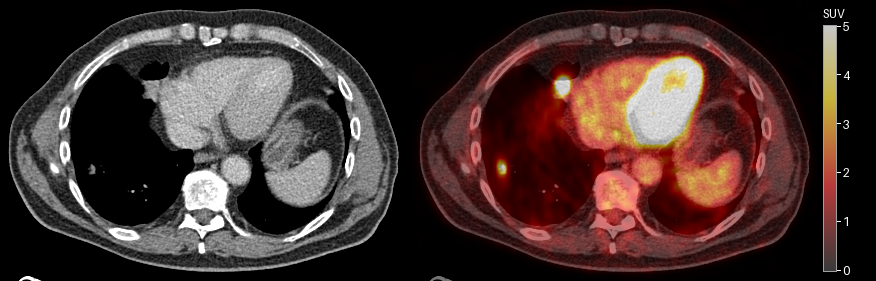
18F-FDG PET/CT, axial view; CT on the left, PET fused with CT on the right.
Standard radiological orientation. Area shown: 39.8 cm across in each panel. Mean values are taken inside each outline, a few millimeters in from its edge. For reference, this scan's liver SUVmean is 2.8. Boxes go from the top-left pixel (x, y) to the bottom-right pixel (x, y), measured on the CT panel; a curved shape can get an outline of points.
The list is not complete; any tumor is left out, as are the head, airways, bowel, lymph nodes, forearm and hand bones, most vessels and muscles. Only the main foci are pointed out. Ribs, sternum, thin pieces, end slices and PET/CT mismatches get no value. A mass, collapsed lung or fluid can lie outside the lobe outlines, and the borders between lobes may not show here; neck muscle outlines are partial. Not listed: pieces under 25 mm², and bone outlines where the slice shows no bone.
Level of the lung bases and upper abdomen.
Anatomy and uptake:
- Left lower lobe: outline (259, 144) (264, 181) (274, 198) (288, 206) (306, 207) (332, 192) (323, 208) (297, 228) (278, 234) (262, 231) (239, 209) (238, 198) (253, 177) (250, 152) and (336, 107) to (349, 143); SUVmean 1.0, well below the liver
- Right lower lobe: (71, 78) to (192, 225); SUVmean 0.8, well below the liver
- Right middle lobe: outline (111, 66) (118, 67) (127, 78) (116, 77) (105, 81) (86, 108) (81, 111) (76, 109) (79, 96) (88, 82) and (141, 64) to (167, 77)
- Left upper lobe: (328, 93) to (343, 108)
- Spleen: (267, 150) to (329, 205); SUVmean 2.5, similar to the liver
- Stomach: (264, 122) to (301, 169); SUVmean 1.5, below the liver
- Myocardium: outline (268, 56) (286, 59) (295, 72) (289, 105) (263, 137) (253, 140) (233, 137) (222, 125) (222, 104) (241, 76); above SUV 5, the top of the scale
- Right atrium: (154, 79) to (212, 140); SUVmean 2.5, similar to the liver
- Left ventricle: (234, 64) to (287, 126); above SUV 5, the top of the scale
- Right ventricle: (181, 53) to (266, 112); SUVmean 2.4, similar to the liver
- Aorta: (221, 155) to (250, 185); SUVmean 2.3, below the liver
- Inferior vena cava: (167, 126) to (204, 149)
- Left deep back muscles: (207, 232) to (263, 255); SUVmean 0.9
- Right deep back muscles: (144, 230) to (197, 251); SUVmean 0.9
- Right scapula: (50, 164) to (57, 173)
- Sternum: (203, 37) to (220, 44)
- Vertebrae (parts of three levels): (184, 172) to (226, 211) and (211, 216) to (221, 222) and (179, 219) to (223, 235) and (199, 243) to (204, 252); SUVmean 2.2
- Right ribs: outline (113, 50) (118, 51) (108, 55) (87, 76) (86, 80) (74, 89) (77, 79) (91, 62) (103, 56) (104, 53) and (59, 107) to (69, 129) and (61, 142) to (69, 165) and (70, 181) to (89, 212) and (110, 229) to (138, 238)
- Left ribs: (293, 41) to (321, 65) and (339, 76) to (352, 100) and (350, 118) to (360, 140) and (345, 153) to (354, 177) and (222, 207) to (259, 240) and (284, 210) to (332, 240)